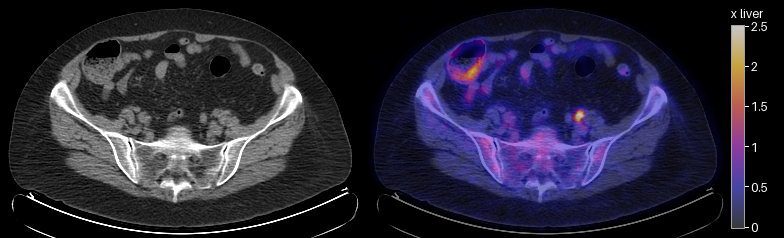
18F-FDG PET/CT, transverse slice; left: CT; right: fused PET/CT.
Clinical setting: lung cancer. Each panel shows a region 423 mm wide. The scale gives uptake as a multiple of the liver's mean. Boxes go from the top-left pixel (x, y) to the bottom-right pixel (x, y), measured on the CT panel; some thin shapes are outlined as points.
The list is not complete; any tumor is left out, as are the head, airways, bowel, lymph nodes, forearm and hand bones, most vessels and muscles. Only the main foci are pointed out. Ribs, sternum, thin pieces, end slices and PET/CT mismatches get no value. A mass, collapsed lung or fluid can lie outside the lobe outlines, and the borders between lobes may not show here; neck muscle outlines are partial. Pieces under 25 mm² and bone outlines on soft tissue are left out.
Pelvis.
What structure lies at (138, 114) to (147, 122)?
Right iliac vein.
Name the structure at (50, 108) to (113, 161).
Right gluteus medius, about 0.4 x liver.
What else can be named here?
Right gluteus maximus: outline (71, 153) (84, 154) (108, 165) (126, 177) (141, 194) (130, 193) (72, 168) (66, 162) (66, 157); about 0.3 x liver
Right iliac artery: (130, 111) to (138, 117)
Right iliopsoas muscle: (80, 107) to (135, 133); about 0.4 x liver
Left iliac vein: (210, 123) to (221, 134)
Left iliac bone: outline (287, 86) (293, 87) (300, 94) (301, 102) (291, 113) (248, 141) (242, 149) (233, 174) (218, 185) (226, 144) (261, 130) (279, 111); about 0.7 x liver
Left gluteus maximus: (214, 160) to (283, 195); about 0.3 x liver
Right paraspinal muscles: (149, 186) to (171, 199)
Right iliac bone: outline (61, 81) (65, 81) (76, 108) (86, 118) (98, 127) (128, 139) (132, 161) (135, 163) (136, 182) (119, 167) (109, 141) (92, 126) (59, 106) (51, 97) (52, 90); about 0.8 x liver
Sacrum: (131, 129) to (225, 200); about 0.7 x liver
Left paraspinal muscles: (181, 190) to (200, 199)
Left gluteus medius: (241, 111) to (302, 165); about 0.3 x liver
Left iliopsoas muscle: outline (277, 101) (279, 107) (276, 114) (262, 127) (247, 134) (233, 137) (216, 120) (216, 114) (225, 110) (240, 125) (247, 125) (267, 113); about 0.3 x liver
Left iliac artery: (210, 110) to (217, 116); overlapped by the focus
There is a focus of increased uptake at the edge of the left iliac artery (peak above the display maximum of 2.5 x liver), at (211, 112) to (217, 120).